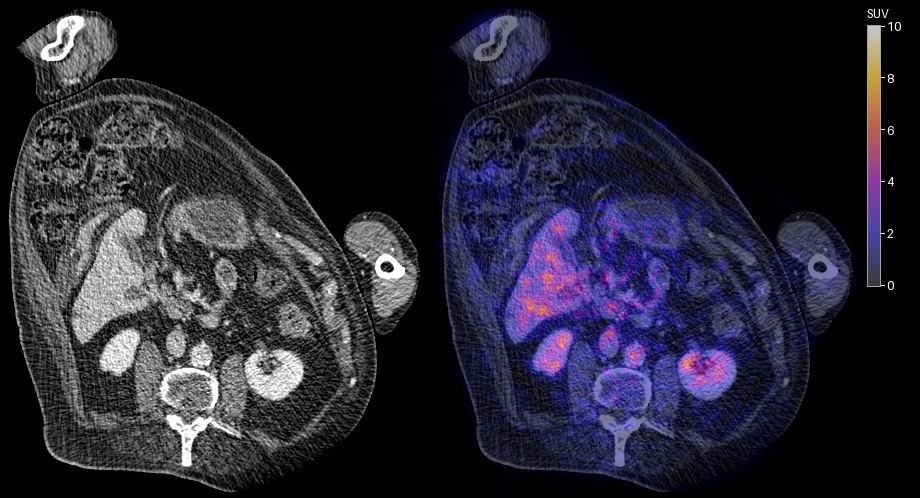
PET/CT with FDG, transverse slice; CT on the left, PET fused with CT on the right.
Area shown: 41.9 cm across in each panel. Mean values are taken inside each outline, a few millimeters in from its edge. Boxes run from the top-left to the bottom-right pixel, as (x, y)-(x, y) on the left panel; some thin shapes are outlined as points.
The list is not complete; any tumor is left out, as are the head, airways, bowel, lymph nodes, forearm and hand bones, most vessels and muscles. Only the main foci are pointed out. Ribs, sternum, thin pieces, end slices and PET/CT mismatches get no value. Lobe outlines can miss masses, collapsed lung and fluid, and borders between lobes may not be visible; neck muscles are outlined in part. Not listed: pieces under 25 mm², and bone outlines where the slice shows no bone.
Abdomen.
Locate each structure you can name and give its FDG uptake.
On this slice:
- Gallbladder: (120, 237)-(142, 262); mean SUV 2.5
- Left kidney: (244, 349)-(303, 399); mean SUV 3.2
- Right kidney: (100, 329)-(139, 374); mean SUV 3.9
- Liver: (72, 209)-(145, 342) and (174, 215)-(183, 225); mean SUV 3.5
- Pancreas: (161, 284)-(193, 317); mean SUV 3.0
- Stomach with its contents: (180, 203)-(248, 248); mean SUV 1.5
- Aorta: (189, 344)-(211, 365); mean SUV 3.8
- IVC: (166, 331)-(185, 356); mean SUV 3.0
- Left paraspinal muscles: (195, 434)-(256, 473); mean SUV 0.5
- Right paraspinal muscles: (112, 427)-(179, 463); mean SUV 0.8
- Left psoas muscle: (221, 357)-(245, 417); mean SUV 1.4
- Right psoas muscle: (134, 343)-(162, 408); mean SUV 1.4
- Left humerus: (375, 254)-(404, 278); mean SUV 0.7
- Right humerus: (41, 16)-(84, 60); mean SUV 0.3
- Vertebra: (161, 368)-(217, 410) and outline (173, 415) (187, 426) (198, 418) (213, 418) (240, 435) (228, 433) (209, 422) (193, 438) (189, 463) (184, 465) (181, 434) (170, 425); mean SUV 1.9
On PET there is increased uptake at (250, 357)-(261, 369), in or next to the left kidney (SUV up to 6.3 here). Increased uptake in or close to the right kidney lies at (117, 362)-(125, 368) and (126, 335)-(133, 348); brightest of these: SUV up to 6.2 here.